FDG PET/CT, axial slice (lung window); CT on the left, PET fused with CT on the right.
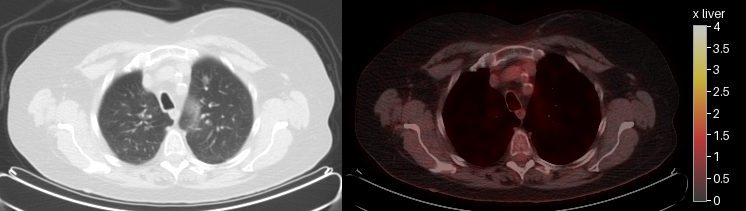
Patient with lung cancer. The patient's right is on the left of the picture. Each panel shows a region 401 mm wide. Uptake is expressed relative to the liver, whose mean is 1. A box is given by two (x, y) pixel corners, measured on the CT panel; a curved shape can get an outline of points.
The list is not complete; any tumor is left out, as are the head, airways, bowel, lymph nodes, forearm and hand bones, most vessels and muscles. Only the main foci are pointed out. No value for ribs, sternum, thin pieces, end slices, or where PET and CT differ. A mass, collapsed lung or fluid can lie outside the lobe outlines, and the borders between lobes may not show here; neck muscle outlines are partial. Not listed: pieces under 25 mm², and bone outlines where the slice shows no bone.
The slice passes through the chest.
[{"structure": "left lower lobe", "location": "(200, 159)-(217, 163)"}, {"structure": "left upper lobe", "location": "(178, 57)-(253, 162)", "uptake": "mean uptake 0.2 times the liver's"}, {"structure": "right upper lobe", "location": "(98, 70)-(172, 165)", "uptake": "mean uptake 0.2 times the liver's"}, {"structure": "left deep back muscles", "location": "(180, 169)-(202, 183)"}, {"structure": "right deep back muscles", "location": "(147, 168)-(172, 183)", "uptake": "mean uptake 0.3 times the liver's"}, {"structure": "left scapula", "location": "outline (277, 122) (285, 122) (286, 125) (275, 131) (271, 145) (263, 154) (255, 159) (252, 164) (252, 169) (244, 169) (270, 144) (272, 131)"}, {"structure": "right scapula", "location": "outline (60, 123) (71, 125) (75, 141) (82, 151) (93, 160) (106, 163) (109, 170) (85, 170) (89, 164) (87, 158) (76, 146) (71, 132) (58, 126)"}, {"structure": "sternum", "location": "(146, 45)-(188, 63)"}, {"structure": "vertebrae (parts of two levels)", "location": "(164, 131)-(185, 155) and (180, 160)-(187, 165) and (161, 162)-(185, 177) and (190, 166)-(202, 172)", "uptake": "mean uptake 0.6 times the liver's"}, {"structure": "right ribs", "location": "(124, 63)-(131, 71) and (102, 74)-(112, 91) and (92, 114)-(98, 136) and (106, 155)-(119, 166)"}, {"structure": "left ribs", "location": "(222, 52)-(234, 71) and (249, 83)-(256, 100) and (252, 118)-(259, 134) and (226, 149)-(249, 167) and (187, 155)-(206, 169)"}]